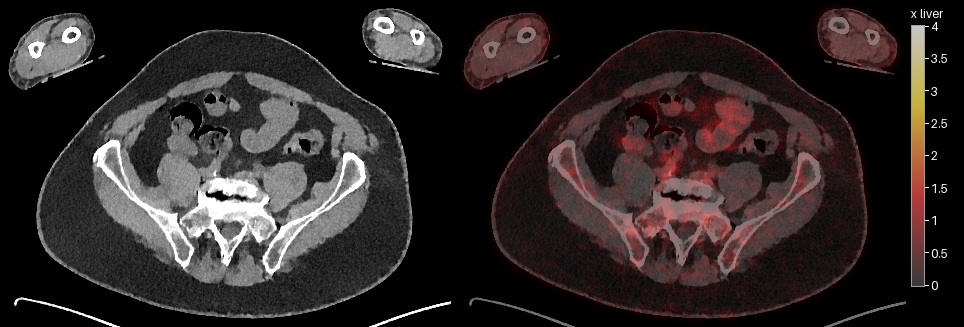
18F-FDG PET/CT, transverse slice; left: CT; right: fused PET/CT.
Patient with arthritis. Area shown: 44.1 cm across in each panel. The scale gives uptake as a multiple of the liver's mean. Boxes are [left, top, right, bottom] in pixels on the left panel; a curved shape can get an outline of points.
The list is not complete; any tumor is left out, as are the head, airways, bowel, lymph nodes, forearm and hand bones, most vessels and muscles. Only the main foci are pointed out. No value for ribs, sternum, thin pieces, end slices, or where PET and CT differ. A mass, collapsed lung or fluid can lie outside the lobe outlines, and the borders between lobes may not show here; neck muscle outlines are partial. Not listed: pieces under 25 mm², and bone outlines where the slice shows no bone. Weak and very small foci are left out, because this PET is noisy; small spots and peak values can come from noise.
Pelvic level.
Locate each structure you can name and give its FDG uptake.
[{"structure": "left iliac artery", "location": "[249, 166, 262, 177]"}, {"structure": "right iliac artery", "location": "[210, 159, 219, 171]"}, {"structure": "left iliac vein", "location": "[235, 170, 256, 185]"}, {"structure": "right iliac vein", "location": "[200, 167, 212, 178]"}, {"structure": "left deep back muscles", "location": "[230, 249, 260, 285]", "uptake": "mean uptake 0.3 times the liver's"}, {"structure": "right deep back muscles", "location": "[192, 244, 220, 280]", "uptake": "mean uptake 0.2 times the liver's"}, {"structure": "right gluteus maximus", "location": "[155, 253, 168, 263]"}, {"structure": "left gluteus medius", "location": "outline 361,187 365,189 362,208 342,231 306,254 287,257 292,244 313,221 336,209", "uptake": "mean uptake 0.2 times the liver's"}, {"structure": "right gluteus medius", "location": "outline 96,170 162,230 168,248 153,245 104,208 93,181", "uptake": "mean uptake 0.2 times the liver's"}, {"structure": "left psoas", "location": "[263, 164, 303, 206]", "uptake": "mean uptake 0.2 times the liver's"}, {"structure": "left iliacus", "location": "outline 338,162 340,174 333,194 316,208 289,217 290,209 306,201 320,182 334,174", "uptake": "mean uptake 0.2 times the liver's"}, {"structure": "right iliopsoas", "location": "[124, 155, 197, 208]", "uptake": "mean uptake 0.2 times the liver's"}, {"structure": "left ilium", "location": "outline 344,151 355,152 363,160 363,183 329,210 310,220 290,241 280,268 268,274 262,258 271,241 282,227 320,208 334,193 342,173", "uptake": "mean uptake 0.5 times the liver's"}, {"structure": "right ilium", "location": "outline 112,138 120,141 121,167 132,190 153,208 174,215 181,233 194,247 194,253 184,268 176,262 172,244 159,224 96,164 95,152", "uptake": "mean uptake 0.5 times the liver's"}, {"structure": "sacrum", "location": "[179, 194, 276, 256]", "uptake": "mean uptake 0.6 times the liver's"}, {"structure": "vertebra", "location": "[215, 178, 250, 193]"}]